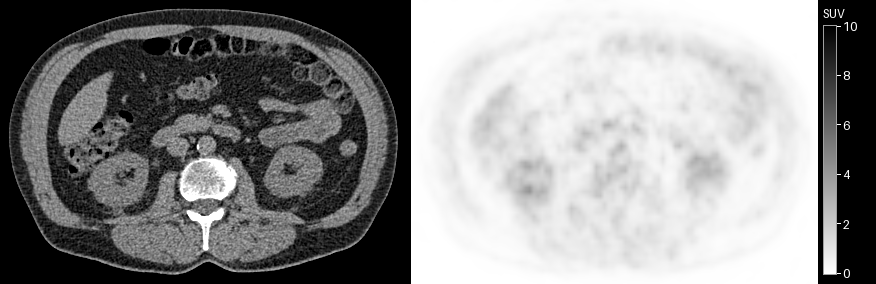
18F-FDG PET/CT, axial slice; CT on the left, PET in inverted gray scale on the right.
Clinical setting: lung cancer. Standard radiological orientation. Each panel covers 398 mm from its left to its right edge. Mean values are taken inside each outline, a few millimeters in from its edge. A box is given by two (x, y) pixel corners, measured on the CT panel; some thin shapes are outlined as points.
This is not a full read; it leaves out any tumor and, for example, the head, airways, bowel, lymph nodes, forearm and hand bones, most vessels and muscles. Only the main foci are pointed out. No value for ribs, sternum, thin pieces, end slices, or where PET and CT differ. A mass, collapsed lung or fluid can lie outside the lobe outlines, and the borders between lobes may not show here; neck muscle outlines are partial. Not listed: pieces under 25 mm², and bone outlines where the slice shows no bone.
The slice passes through the abdomen.
Left kidney (263, 146)-(322, 197): mean SUV 1.9. Right kidney, (87, 152)-(148, 206), mean SUV 2.2. Liver, (57, 72)-(112, 146), mean SUV 1.7. Pancreas (174, 113)-(211, 131): mean SUV 1.7. Aorta, (197, 135)-(216, 154), mean SUV 2.0. The IVC is at (167, 138)-(188, 155), mean SUV 1.2. Left paraspinal muscles, (212, 218)-(291, 258), mean SUV 0.9. The right paraspinal muscles are at (117, 223)-(200, 260), mean SUV 0.9. Left psoas muscle (237, 169)-(254, 208): mean SUV 1.1. The right psoas muscle is at (155, 173)-(176, 211), mean SUV 0.9. Vertebra, (180, 159)-(234, 200) and outline (220, 209) (222, 209) (220, 217) (214, 218) (209, 223) (206, 249) (204, 249) (203, 227) (199, 220) (190, 218) (186, 212) (189, 210) (201, 216) (208, 216), mean SUV 1.8.